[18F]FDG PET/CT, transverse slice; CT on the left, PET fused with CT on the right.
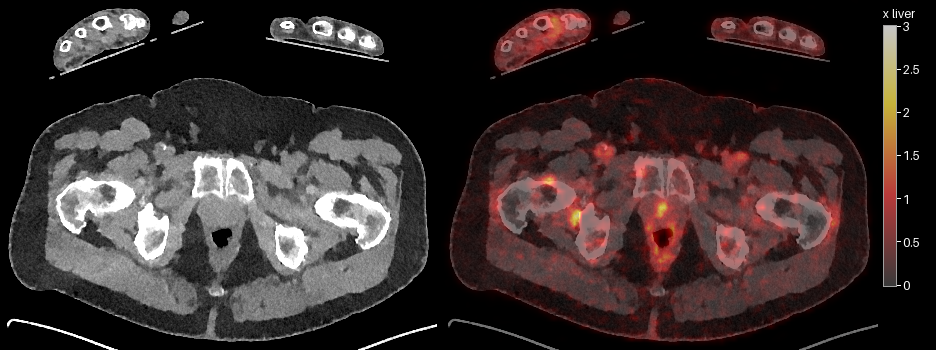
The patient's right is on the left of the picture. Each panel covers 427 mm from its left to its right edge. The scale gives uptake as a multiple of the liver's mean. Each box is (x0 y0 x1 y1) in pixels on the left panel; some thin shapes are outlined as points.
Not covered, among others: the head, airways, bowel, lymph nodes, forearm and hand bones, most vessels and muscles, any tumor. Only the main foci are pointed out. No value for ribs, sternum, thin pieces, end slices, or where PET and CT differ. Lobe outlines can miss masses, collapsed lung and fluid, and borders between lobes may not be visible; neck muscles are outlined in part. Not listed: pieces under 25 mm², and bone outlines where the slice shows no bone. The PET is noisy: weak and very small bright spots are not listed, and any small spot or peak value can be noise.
Pelvis.
The right femoral artery is at (156 142 165 152). Left femoral vein at (283 156 292 166). Right femoral vein: (163 147 172 155). Left gluteus maximus (234 247 390 320): about 0.2 x liver. Right gluteus maximus (48 232 192 312): about 0.2 x liver. Left iliopsoas muscle, (310 161 349 186), about 0.2 x liver. The right iliopsoas muscle is at (111 150 148 175), about 0.1 x liver. The left ischium is at (275 226 306 269), about 0.5 x liver. Left pubis (224 158 253 202): about 0.5 x liver. The right ischium is at (135 215 168 262), about 0.5 x liver. Right pubis (192 158 222 197): about 0.4 x liver. The coccyx or lowest sacrum is at (211 284 222 294). Left femur (317 192 391 248): about 0.2 x liver. The right femur is at (55 177 133 231), about 0.3 x liver.